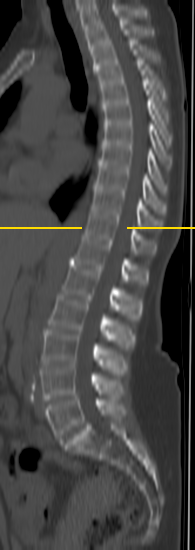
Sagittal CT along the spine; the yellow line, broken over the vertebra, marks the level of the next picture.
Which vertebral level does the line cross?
The line runs through the body of T11.
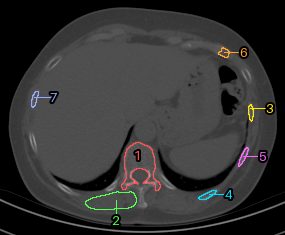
Axial CT, bone window.
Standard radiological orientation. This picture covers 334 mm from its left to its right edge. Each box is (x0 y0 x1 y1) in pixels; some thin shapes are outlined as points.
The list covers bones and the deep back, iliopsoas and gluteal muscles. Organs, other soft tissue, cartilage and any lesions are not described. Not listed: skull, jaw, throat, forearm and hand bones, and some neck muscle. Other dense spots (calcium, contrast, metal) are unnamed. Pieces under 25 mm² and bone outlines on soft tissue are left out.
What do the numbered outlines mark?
1: T11 vertebra
2: right deep back muscles
3: left 8th rib
4: left 10th rib
5: left 9th rib
6: left 6th rib
7: right 8th rib
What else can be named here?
Part of T10: (137 186 148 208)
Left 7th rib: (242 69 251 83)
Left 11th rib: (155 170 175 189)
Right 7th rib: (46 56 60 70)
Right 9th rib: (30 133 36 153)
Right 10th rib: (57 183 78 196)
Right 11th rib: (105 181 116 190)
Left deep back muscles: (146 191 191 210)